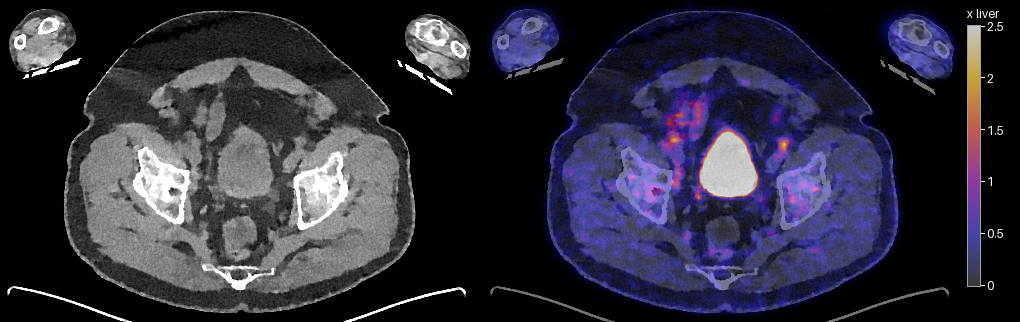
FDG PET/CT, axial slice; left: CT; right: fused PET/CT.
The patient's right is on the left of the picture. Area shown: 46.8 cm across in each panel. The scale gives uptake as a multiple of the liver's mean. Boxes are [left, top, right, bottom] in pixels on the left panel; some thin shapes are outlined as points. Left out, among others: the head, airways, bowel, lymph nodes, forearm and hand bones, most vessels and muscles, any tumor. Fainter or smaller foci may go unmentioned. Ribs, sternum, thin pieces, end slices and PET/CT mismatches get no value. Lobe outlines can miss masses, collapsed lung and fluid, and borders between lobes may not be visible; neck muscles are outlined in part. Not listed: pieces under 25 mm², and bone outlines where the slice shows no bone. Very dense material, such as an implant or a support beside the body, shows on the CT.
Pelvis.
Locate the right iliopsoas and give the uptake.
At [133, 128, 181, 164]; mean uptake 0.3 times the liver's.
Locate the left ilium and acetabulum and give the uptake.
At [294, 153, 348, 229]; mean uptake 0.5 times the liver's.
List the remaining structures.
Right ilium and acetabulum: [132, 147, 188, 224]; mean uptake 0.5 times the liver's
Right gluteus maximus: outline 93,210 120,230 162,243 189,257 207,276 209,284 199,289 180,286 108,255 91,232 89,217; mean uptake 0.3 times the liver's
Left iliopsoas: [300, 128, 348, 167]; mean uptake 0.2 times the liver's
Right gluteus minimus: outline 120,150 127,154 133,187 153,213 139,209 120,184 116,169; mean uptake 0.3 times the liver's
Left external iliac or femoral vein: [283, 151, 299, 172]
Left gluteus maximus: outline 390,217 393,229 389,242 372,258 295,289 280,289 274,284 274,277 280,271 308,251 339,242; mean uptake 0.3 times the liver's
Urinary bladder: [218, 127, 271, 197]; peak above 2.5 times the liver's mean, the top of the scale
Right external iliac or femoral vein: [186, 148, 201, 164]
Left gluteus medius: [322, 148, 393, 238]; mean uptake 0.3 times the liver's
Right external iliac or femoral artery: [177, 140, 187, 150]
Left external iliac or femoral artery: [296, 146, 305, 156]
Right gluteus medius: [82, 148, 139, 227]; mean uptake 0.4 times the liver's
Left gluteus minimus: outline 357,151 361,154 362,176 358,193 346,212 325,224 347,193 351,159; mean uptake 0.4 times the liver's
Sacrum: [203, 264, 274, 289]; mean uptake 0.3 times the liver's